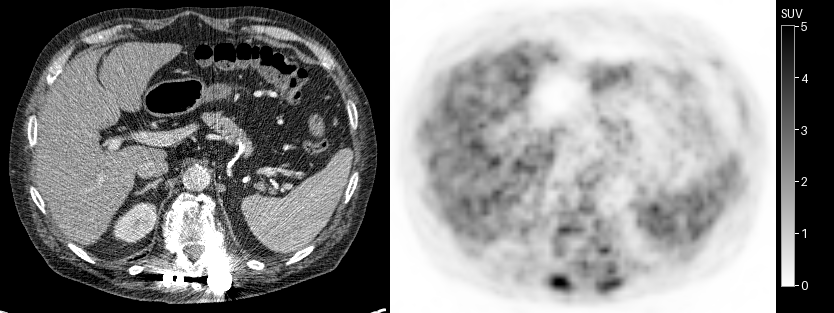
[18F]FDG PET/CT, axial slice; left: CT; right: PET, darker meaning more uptake.
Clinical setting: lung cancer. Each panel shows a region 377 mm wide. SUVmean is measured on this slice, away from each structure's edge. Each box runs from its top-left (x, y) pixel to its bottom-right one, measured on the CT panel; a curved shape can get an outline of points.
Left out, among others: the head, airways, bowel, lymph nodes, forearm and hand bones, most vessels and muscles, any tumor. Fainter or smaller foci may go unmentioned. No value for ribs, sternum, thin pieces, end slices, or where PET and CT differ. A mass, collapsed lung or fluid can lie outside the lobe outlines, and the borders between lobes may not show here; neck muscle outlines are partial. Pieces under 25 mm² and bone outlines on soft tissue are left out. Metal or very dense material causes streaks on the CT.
Abdomen.
Right adrenal gland at (136, 178) to (160, 194). Right kidney at (113, 203) to (155, 242). Liver (36, 42) to (181, 243): SUVmean 2.2. Pancreas, (203, 112) to (251, 155), SUVmean 1.6. The spleen is at (241, 149) to (352, 252), SUVmean 2.3. Stomach (143, 78) to (232, 115): SUVmean 0.4. Aorta, (183, 166) to (209, 191), SUVmean 1.8. The inferior vena cava is at (136, 157) to (168, 177), SUVmean 2.1. Portal and splenic vein, (107, 130) to (174, 151) and (258, 167) to (275, 175), SUVmean 1.8. Left deep back muscles at (229, 264) to (248, 278). Right deep back muscles, (131, 266) to (167, 288), SUVmean 1.2. Vertebrae (parts of two levels) (164, 195) to (218, 262) and (203, 247) to (211, 259) and (183, 258) to (211, 287): SUVmean 2.0. The right ribs are at (47, 72) to (57, 82) and (29, 116) to (35, 145) and (30, 187) to (45, 212) and (69, 244) to (94, 263) and (129, 266) to (142, 274). Left ribs: (347, 101) to (357, 128) and (346, 173) to (357, 202) and (287, 246) to (312, 263) and (247, 261) to (263, 268).
Focal uptake in the abdomen, right of the midline, next to the right deep back muscles, at (163, 278) to (177, 286): peak above SUV 5, the top of the scale.